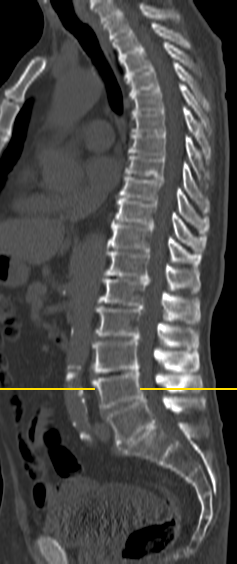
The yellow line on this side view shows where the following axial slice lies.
Level: L4.
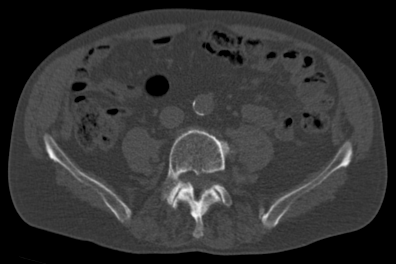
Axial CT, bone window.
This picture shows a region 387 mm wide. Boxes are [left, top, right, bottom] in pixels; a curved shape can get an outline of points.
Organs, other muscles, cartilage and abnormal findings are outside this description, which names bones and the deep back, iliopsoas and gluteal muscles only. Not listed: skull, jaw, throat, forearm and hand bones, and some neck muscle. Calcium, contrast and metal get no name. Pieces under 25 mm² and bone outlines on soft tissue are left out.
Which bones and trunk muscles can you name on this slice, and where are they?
Labeled structures:
L4 vertebra: [167, 131, 225, 182] and outline 188,183 196,201 208,189 213,189 219,197 218,202 211,203 201,215 203,234 198,237 193,234 196,220 191,216 190,206 183,200 179,200 175,208 173,206 177,195
Part of L5: [213, 184, 230, 205] and [165, 184, 181, 203]
Left ilium: outline 347,140 352,143 350,162 294,200 275,226 264,226 260,212 267,212 277,198 320,174
Right ilium: outline 45,134 53,138 77,169 104,184 129,207 129,220 120,222 95,190 48,156 43,142
Left deep back muscles: [207, 207, 259, 246]
Right deep back muscles: [131, 201, 190, 245]
Left gluteus medius: outline 337,170 346,174 346,182 338,193 309,213 288,219 291,207
Right gluteus medius: outline 56,169 64,170 92,189 106,210 97,210 63,188 54,177
Left psoas: [233, 126, 270, 173]
Right psoas: [123, 129, 159, 173]